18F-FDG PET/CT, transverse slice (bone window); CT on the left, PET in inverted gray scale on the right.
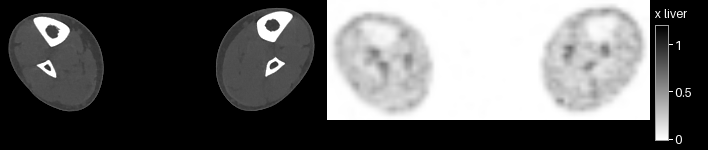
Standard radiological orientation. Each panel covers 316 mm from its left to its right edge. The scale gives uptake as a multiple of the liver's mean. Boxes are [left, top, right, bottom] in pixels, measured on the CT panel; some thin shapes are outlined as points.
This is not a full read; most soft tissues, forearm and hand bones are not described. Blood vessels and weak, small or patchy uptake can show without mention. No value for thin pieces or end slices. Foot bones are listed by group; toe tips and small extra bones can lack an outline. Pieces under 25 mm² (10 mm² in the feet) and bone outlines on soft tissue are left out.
The slice passes through the lower legs.
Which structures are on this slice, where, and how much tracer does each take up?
[{"structure": "left fibula", "location": "[265, 57, 284, 76]"}, {"structure": "right fibula", "location": "[38, 60, 57, 78]"}, {"structure": "left tibia", "location": "[257, 9, 292, 42]", "uptake": "mean uptake 0.1 times the liver's"}, {"structure": "right tibia", "location": "[33, 16, 69, 47]", "uptake": "mean uptake 0.1 times the liver's"}]